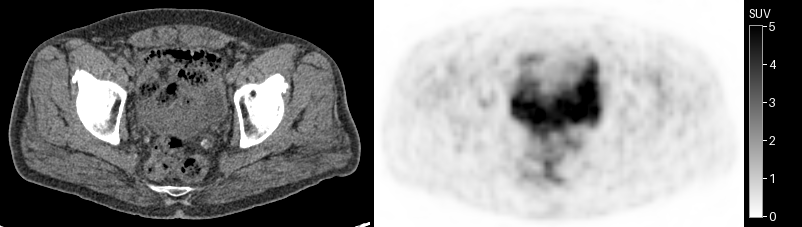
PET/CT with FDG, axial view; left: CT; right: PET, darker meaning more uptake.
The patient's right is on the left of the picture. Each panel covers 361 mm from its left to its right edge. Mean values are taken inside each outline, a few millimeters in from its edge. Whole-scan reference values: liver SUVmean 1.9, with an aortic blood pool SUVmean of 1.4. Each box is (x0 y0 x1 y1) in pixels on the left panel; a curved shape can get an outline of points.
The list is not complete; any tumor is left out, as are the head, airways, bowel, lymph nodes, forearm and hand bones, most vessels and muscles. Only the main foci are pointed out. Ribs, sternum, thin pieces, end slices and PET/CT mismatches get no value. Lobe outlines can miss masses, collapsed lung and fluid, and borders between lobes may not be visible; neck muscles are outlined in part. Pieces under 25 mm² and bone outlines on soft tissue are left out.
The slice passes through the pelvis.
Anatomy and uptake:
- Urinary bladder: (196 78 226 116) and (138 101 148 111); peak above SUV 5, the top of the scale
- Left external iliac or femoral artery: (234 61 244 70)
- Right external iliac or femoral artery: (117 57 127 65)
- Left external iliac or femoral vein: (226 69 236 82)
- Right external iliac or femoral vein: (125 65 135 74)
- Left gluteus maximus: outline 336,138 342,161 333,167 273,185 235,201 217,201 213,197 213,192 223,183 259,163 290,157; SUVmean 0.5
- Right gluteus maximus: outline 28,126 35,129 46,145 93,158 129,182 147,189 147,201 141,204 125,201 32,167 23,147 23,135; SUVmean 0.5
- Left gluteus medius: (280 71 338 148); SUVmean 0.6
- Right gluteus medius: (29 66 67 144); SUVmean 0.6
- Left gluteus minimus: outline 299,71 305,74 304,102 289,131 281,139 271,142 293,94; SUVmean 0.9
- Right gluteus minimus: outline 59,68 64,72 68,97 88,134 69,125 52,96 52,81; SUVmean 0.9
- Left iliopsoas: (239 48 292 80); SUVmean 0.8
- Right iliopsoas: (72 45 122 82); SUVmean 0.7
- Left ilium and acetabulum: (234 74 287 147); SUVmean 0.8
- Right ilium and acetabulum: (74 71 125 144); SUVmean 0.8
- Sacrum: (149 185 205 196)
Increased uptake in or close to the urinary bladder lies at (138 69 224 128); peak above SUV 5, the top of the scale.